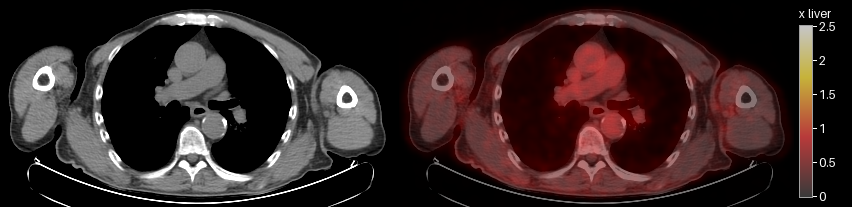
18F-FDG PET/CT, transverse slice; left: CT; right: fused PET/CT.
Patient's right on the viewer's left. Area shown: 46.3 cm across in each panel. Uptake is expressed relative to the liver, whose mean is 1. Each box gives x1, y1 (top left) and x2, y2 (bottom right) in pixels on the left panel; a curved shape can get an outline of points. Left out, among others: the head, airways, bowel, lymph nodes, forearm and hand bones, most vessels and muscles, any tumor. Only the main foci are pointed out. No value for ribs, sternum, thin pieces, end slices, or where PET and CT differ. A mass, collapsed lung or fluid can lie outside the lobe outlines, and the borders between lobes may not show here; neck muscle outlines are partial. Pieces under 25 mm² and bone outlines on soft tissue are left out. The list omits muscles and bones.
Thoracic level.
Structures:
- Lower lobe of the left lung: x1=212 y1=115 x2=285 y2=173; about 0.2 x liver
- Lower lobe of the right lung: x1=109 y1=107 x2=189 y2=170; about 0.3 x liver
- Upper lobe of the left lung: x1=205 y1=26 x2=290 y2=119; about 0.2 x liver
- Upper lobe of the right lung: x1=102 y1=25 x2=199 y2=133; about 0.2 x liver
- Aorta: x1=175 y1=43 x2=204 y2=73 and x1=201 y1=112 x2=225 y2=138; about 0.7 x liver
- Pulmonary artery: x1=162 y1=56 x2=223 y2=98 and x1=235 y1=109 x2=245 y2=121; about 0.7 x liver